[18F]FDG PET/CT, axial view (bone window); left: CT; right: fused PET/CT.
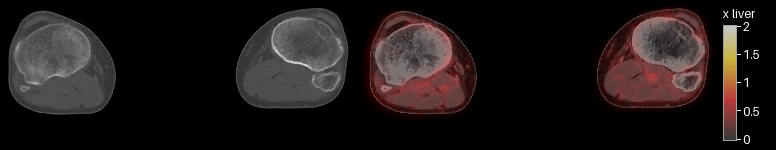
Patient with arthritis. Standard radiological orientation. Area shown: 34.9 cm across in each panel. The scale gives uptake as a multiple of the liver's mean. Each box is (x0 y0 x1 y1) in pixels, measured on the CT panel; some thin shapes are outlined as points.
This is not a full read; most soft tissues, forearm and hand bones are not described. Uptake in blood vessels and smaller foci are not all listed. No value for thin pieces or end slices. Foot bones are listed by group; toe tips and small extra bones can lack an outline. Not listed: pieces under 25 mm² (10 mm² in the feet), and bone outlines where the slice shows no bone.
At or near the knees.
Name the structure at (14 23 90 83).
Right tibia, mean uptake 0.1 times the liver's.
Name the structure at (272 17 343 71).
Left tibia, mean uptake 0.1 times the liver's.
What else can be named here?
Right fibula: (20 81 34 91)
Left fibula: (312 69 340 91); mean uptake 0.1 times the liver's